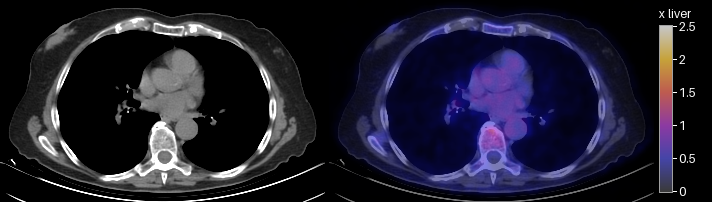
[18F]FDG PET/CT, axial slice; left: CT; right: fused PET/CT.
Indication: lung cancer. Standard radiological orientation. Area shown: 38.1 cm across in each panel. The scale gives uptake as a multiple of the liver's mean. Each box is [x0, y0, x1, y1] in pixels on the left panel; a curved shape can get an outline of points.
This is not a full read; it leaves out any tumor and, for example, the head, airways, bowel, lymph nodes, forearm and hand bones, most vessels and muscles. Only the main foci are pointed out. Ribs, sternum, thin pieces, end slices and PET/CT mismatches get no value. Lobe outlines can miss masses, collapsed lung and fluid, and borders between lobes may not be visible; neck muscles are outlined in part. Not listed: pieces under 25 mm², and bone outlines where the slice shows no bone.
Chest.
[{"structure": "left lower lobe", "location": "[183, 76, 268, 170]", "uptake": "mean uptake 0.2 times the liver's"}, {"structure": "right lower lobe", "location": "[58, 94, 159, 173] and [129, 100, 139, 106]", "uptake": "mean uptake 0.2 times the liver's"}, {"structure": "right middle lobe", "location": "[60, 57, 146, 101]", "uptake": "mean uptake 0.2 times the liver's"}, {"structure": "left upper lobe", "location": "[175, 37, 260, 105]", "uptake": "mean uptake 0.2 times the liver's"}, {"structure": "right upper lobe", "location": "[70, 30, 172, 68]", "uptake": "mean uptake 0.2 times the liver's"}, {"structure": "myocardium", "location": "[186, 77, 201, 90]"}, {"structure": "left atrium", "location": "[148, 91, 193, 115]", "uptake": "mean uptake 0.7 times the liver's"}, {"structure": "right atrium", "location": "[139, 68, 151, 91]"}, {"structure": "right ventricle", "location": "[168, 51, 196, 75]", "uptake": "mean uptake 0.6 times the liver's"}, {"structure": "aorta", "location": "[151, 67, 177, 90] and [175, 117, 197, 139]", "uptake": "mean uptake 0.7 times the liver's"}, {"structure": "left deep back muscles", "location": "[168, 171, 198, 183]"}, {"structure": "right deep back muscles", "location": "[136, 172, 160, 184]"}, {"structure": "right scapula", "location": "[39, 136, 56, 154]"}, {"structure": "sternum", "location": "[152, 22, 184, 35]"}, {"structure": "vertebrae (parts of two levels)", "location": "[139, 123, 190, 175] and [161, 172, 166, 182]", "uptake": "mean uptake 0.9 times the liver's"}, {"structure": "right ribs", "location": "[92, 27, 117, 41] and [56, 67, 68, 92] and [51, 110, 59, 129] and [61, 142, 78, 165] and [102, 165, 140, 179]"}, {"structure": "left ribs", "location": "[219, 34, 242, 48] and [260, 69, 270, 89] and [269, 100, 275, 120] and [257, 131, 270, 153] and [210, 166, 244, 177]"}]